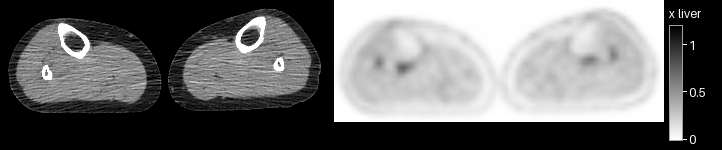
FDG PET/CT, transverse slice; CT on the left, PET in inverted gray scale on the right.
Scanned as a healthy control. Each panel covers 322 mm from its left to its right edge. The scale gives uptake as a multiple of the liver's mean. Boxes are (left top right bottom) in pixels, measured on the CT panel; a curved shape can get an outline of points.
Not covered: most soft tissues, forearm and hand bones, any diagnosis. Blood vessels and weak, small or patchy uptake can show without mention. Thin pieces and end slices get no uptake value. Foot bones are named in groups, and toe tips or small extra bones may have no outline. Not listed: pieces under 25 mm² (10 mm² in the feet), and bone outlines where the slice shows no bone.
Lower legs.
| Structure | Location | Uptake |
|---|---|---|
| left fibula | (273 58 283 71) | - |
| right fibula | (42 65 51 79) | - |
| left tibia | (235 16 265 53) | about 0.1 x liver |
| right tibia | (58 23 89 58) | about 0.1 x liver |